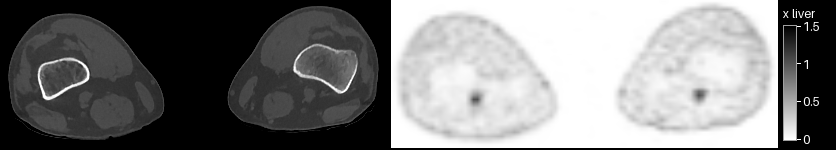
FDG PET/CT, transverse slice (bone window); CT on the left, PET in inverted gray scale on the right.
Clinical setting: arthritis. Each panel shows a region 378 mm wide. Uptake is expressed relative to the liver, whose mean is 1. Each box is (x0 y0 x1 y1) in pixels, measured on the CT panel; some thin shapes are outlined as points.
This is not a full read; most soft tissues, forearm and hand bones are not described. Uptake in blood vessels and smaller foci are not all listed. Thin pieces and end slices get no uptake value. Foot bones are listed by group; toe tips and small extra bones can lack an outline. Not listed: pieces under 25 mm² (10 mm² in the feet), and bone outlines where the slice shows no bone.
Thighs.
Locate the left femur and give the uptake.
At (292 41 358 93); mean uptake 0.1 times the liver's.
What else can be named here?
Right femur: (37 55 89 99); mean uptake 0.1 times the liver's